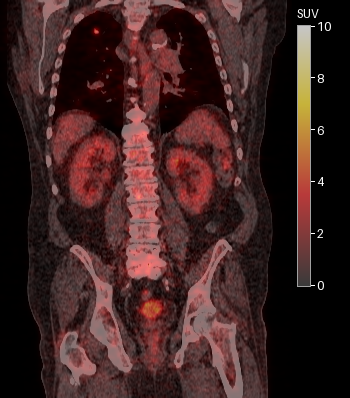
18F-FDG PET/CT, coronal view; PET fused with CT.
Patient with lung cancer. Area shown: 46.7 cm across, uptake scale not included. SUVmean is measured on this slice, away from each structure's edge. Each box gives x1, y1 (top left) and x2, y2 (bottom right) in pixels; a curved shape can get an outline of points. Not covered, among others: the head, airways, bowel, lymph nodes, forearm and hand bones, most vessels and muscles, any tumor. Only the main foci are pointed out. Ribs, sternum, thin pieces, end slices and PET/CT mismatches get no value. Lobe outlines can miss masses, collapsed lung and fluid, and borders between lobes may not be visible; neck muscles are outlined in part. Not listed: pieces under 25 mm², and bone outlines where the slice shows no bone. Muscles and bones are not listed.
The plane lies in the back part of the trunk.
The left kidney is at x1=166 y1=148 x2=212 y2=213, SUVmean 2.6. The right kidney is at x1=68 y1=137 x2=114 y2=207, SUVmean 2.5. The liver is at x1=53 y1=115 x2=93 y2=162, SUVmean 2.0. Left lower lobe, x1=159 y1=73 x2=226 y2=132, SUVmean 0.6. Right lower lobe x1=53 y1=62 x2=122 y2=136: SUVmean 0.5. Left upper lobe, x1=157 y1=9 x2=216 y2=76, SUVmean 0.6. The right upper lobe is at x1=63 y1=11 x2=120 y2=65, SUVmean 0.6. Spleen, x1=175 y1=111 x2=229 y2=147, SUVmean 1.9. Aorta, x1=142 y1=69 x2=158 y2=115 and x1=149 y1=30 x2=166 y2=61, SUVmean 1.8. Pulmonary artery x1=159 y1=51 x2=179 y2=72: SUVmean 2.0.
On PET there is increased uptake at x1=175 y1=160 x2=177 y2=164, in or next to the left kidney (peak SUV 4.8 in this picture).
There is also increased uptake at x1=142 y1=302 x2=159 y2=316 (peak SUV 5.4 in this picture).